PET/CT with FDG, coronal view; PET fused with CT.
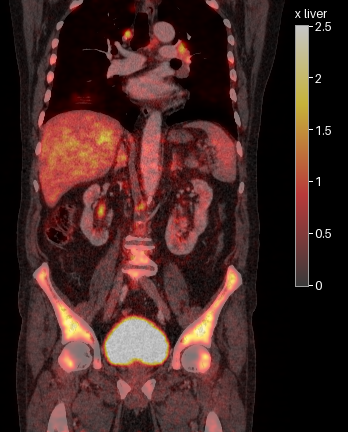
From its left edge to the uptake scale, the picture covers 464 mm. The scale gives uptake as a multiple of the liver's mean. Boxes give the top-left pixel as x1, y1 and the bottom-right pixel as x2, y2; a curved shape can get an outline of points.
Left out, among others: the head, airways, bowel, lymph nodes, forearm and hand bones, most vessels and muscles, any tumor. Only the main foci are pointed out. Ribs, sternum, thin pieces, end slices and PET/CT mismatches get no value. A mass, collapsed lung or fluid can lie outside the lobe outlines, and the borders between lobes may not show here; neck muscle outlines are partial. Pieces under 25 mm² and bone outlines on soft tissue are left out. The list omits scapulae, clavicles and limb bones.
The plane lies in the middle of the trunk.
Structures:
Left adrenal gland: x1=170 y1=149 x2=180 y2=170
Right adrenal gland: x1=114 y1=160 x2=124 y2=171 and x1=118 y1=143 x2=123 y2=151
Left kidney: x1=164 y1=179 x2=212 y2=254; mean uptake 0.5 times the liver's
Right kidney: x1=80 y1=184 x2=107 y2=245; mean uptake 0.4 times the liver's
Liver: x1=38 y1=110 x2=121 y2=206; here 1.0 times the whole liver's mean
Left lower lobe: x1=167 y1=84 x2=236 y2=138; mean uptake 0.1 times the liver's
Right lower lobe: x1=43 y1=67 x2=138 y2=130; mean uptake 0.2 times the liver's
Right middle lobe: x1=76 y1=62 x2=108 y2=76
Left upper lobe: x1=159 y1=0 x2=228 y2=95; mean uptake 0.1 times the liver's
Right upper lobe: x1=54 y1=0 x2=133 y2=72; mean uptake 0.1 times the liver's
Pancreas: x1=199 y1=167 x2=207 y2=172
Spleen: x1=185 y1=120 x2=236 y2=181 and x1=185 y1=155 x2=197 y2=166; mean uptake 0.6 times the liver's
Stomach: x1=168 y1=130 x2=191 y2=142
Left atrium: x1=129 y1=72 x2=170 y2=98; mean uptake 0.4 times the liver's
Aorta: x1=140 y1=110 x2=160 y2=202 and x1=153 y1=22 x2=174 y2=41; mean uptake 0.6 times the liver's
Left iliac or femoral vein: outline 143,277 150,279 154,283 158,294 168,308 169,319 164,317 158,303 143,288 141,284; mean uptake 0.3 times the liver's
Right iliac or femoral vein: outline 119,270 122,273 119,293 110,316 107,320 104,320 103,315 111,295 112,283; mean uptake 0.4 times the liver's
Inferior vena cava: x1=117 y1=152 x2=125 y2=164
Pulmonary artery: x1=110 y1=49 x2=142 y2=74 and x1=159 y1=46 x2=188 y2=61; mean uptake 0.4 times the liver's
Left gluteus medius: x1=225 y1=287 x2=243 y2=354; mean uptake 0.2 times the liver's
Right gluteus medius: x1=27 y1=287 x2=44 y2=360; mean uptake 0.2 times the liver's
Left gluteus minimus: x1=215 y1=307 x2=227 y2=355; mean uptake 0.2 times the liver's
Right gluteus minimus: x1=43 y1=297 x2=57 y2=349; mean uptake 0.2 times the liver's
Left iliopsoas: outline 169,264 177,268 183,279 190,307 203,305 207,302 220,283 224,281 219,294 210,307 187,325 182,325 178,320 165,291 164,273 and x1=199 y1=383 x2=210 y2=402 and x1=213 y1=367 x2=216 y2=372; mean uptake 0.2 times the liver's
Right iliopsoas: outline 114,242 117,243 116,254 114,255 114,269 106,295 91,318 85,321 63,301 59,294 61,293 74,303 84,302 88,297 96,267 and x1=65 y1=385 x2=72 y2=397; mean uptake 0.2 times the liver's
Left hip bone: outline 230,265 240,274 240,284 224,300 219,309 211,331 210,345 205,348 192,346 183,353 181,351 178,355 179,366 178,368 173,368 171,362 176,341 183,330 207,311 216,301 227,279 227,268 and x1=141 y1=378 x2=155 y2=398; mean uptake 1.3 times the liver's
Right hip bone: outline 43,262 47,265 48,280 57,295 91,328 99,347 99,367 95,368 93,366 94,355 91,351 89,350 88,352 81,345 65,345 62,342 62,330 56,316 56,310 33,275 and x1=117 y1=379 x2=130 y2=398; mean uptake 1.1 times the liver's
Vertebrae (parts of three levels): x1=126 y1=236 x2=150 y2=239 and x1=125 y1=244 x2=156 y2=266 and x1=122 y1=268 x2=156 y2=278
Right ribs: x1=70 y1=0 x2=81 y2=7 and x1=56 y1=21 x2=62 y2=29 and x1=51 y1=38 x2=57 y2=46 and x1=51 y1=54 x2=55 y2=63 and x1=47 y1=71 x2=52 y2=82 and x1=44 y1=90 x2=50 y2=101 and x1=38 y1=111 x2=43 y2=125 and x1=35 y1=142 x2=39 y2=153 and x1=34 y1=180 x2=36 y2=190
Left ribs: x1=206 y1=0 x2=217 y2=7 and x1=223 y1=19 x2=229 y2=27 and x1=227 y1=36 x2=233 y2=44 and x1=227 y1=51 x2=232 y2=61 and x1=230 y1=69 x2=235 y2=80 and x1=229 y1=89 x2=235 y2=101 and x1=234 y1=111 x2=240 y2=124 and x1=237 y1=141 x2=240 y2=154 and x1=239 y1=182 x2=242 y2=192
A focus of increased uptake lies in the chest, right of the midline, next to the right upper lobe, at x1=125 y1=31 x2=128 y2=36; peak uptake 1.7 times the liver's mean. A focus of increased uptake lies in the chest, left of the midline, next to the left upper lobe and the pulmonary artery, at x1=179 y1=43 x2=183 y2=47; peak uptake 1.6 times the liver's mean.
There is also increased uptake at x1=106 y1=318 x2=166 y2=362 (peak above 2.5 times the liver's mean, the top of the scale).